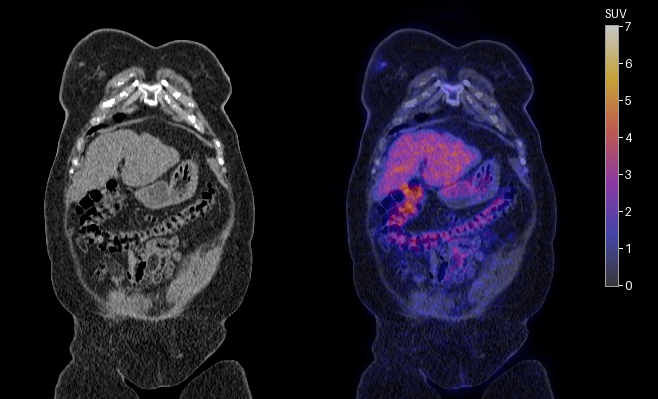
[18F]FDG PET/CT, coronal view; left: CT; right: fused PET/CT.
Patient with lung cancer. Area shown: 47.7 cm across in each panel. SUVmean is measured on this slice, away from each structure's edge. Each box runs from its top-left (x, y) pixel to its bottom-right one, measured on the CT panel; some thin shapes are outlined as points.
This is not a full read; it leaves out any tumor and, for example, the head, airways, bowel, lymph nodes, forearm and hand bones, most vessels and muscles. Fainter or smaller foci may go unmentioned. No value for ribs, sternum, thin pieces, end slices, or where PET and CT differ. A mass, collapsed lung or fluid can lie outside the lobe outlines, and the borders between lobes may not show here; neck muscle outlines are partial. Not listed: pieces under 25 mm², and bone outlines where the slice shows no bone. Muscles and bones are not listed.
The plane lies in the front part of the trunk.
Liver (69, 129) to (179, 199): SUVmean about 2.9. Right middle lobe at (112, 114) to (124, 121) and (89, 126) to (100, 132). Stomach (134, 159) to (197, 209): SUVmean about 1.8, below the liver.
There is also increased uptake at (104, 189) to (105, 192) (peak SUV 4.6 in this picture).